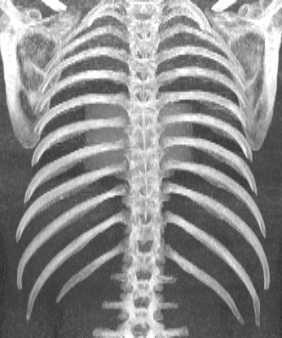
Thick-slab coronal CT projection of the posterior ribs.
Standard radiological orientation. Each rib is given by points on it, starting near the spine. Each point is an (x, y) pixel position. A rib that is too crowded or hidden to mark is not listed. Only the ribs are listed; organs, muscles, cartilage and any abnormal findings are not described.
Right 1st rib: (115, 3) (94, 10)
Right 2nd rib: (114, 13) (74, 34)
Right 3rd rib: (114, 30) (93, 34) (72, 46)
Right 4th rib: (114, 53) (93, 53) (72, 60)
Right 5th rib: (113, 75) (92, 74) (71, 80)
Right 6th rib: (113, 99) (92, 98) (71, 105)
Right 7th rib: (113, 122) (92, 124) (72, 130)
Right 8th rib: (114, 146) (93, 150) (72, 159)
Right 9th rib: (114, 168) (93, 175) (73, 186)
Right 10th rib: (115, 191) (94, 201) (73, 215)
Right 11th rib: (115, 218) (94, 231) (73, 247)
Right 12th rib: (114, 251) (93, 266) (71, 282)
Left 1st rib: (173, 3) (194, 8)
Left 2nd rib: (172, 13) (192, 18) (213, 31)
Left 3rd rib: (172, 30) (193, 30) (214, 41)
Left 4th rib: (172, 53) (193, 50) (213, 55)
Left 5th rib: (171, 75) (192, 70) (213, 76)
Left 6th rib: (171, 97) (192, 95) (213, 100)
Left 7th rib: (171, 119) (192, 117) (213, 123)
Left 8th rib: (172, 141) (193, 142) (214, 150)
Left 9th rib: (172, 164) (193, 167) (214, 176)
Left 10th rib: (173, 188) (194, 195) (215, 208)
Left 11th rib: (173, 218) (194, 231) (214, 245)
Left 12th rib: (172, 254) (192, 269) (213, 283)